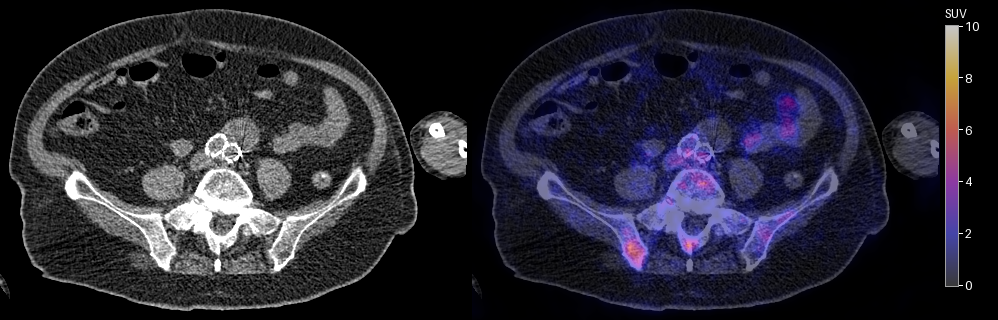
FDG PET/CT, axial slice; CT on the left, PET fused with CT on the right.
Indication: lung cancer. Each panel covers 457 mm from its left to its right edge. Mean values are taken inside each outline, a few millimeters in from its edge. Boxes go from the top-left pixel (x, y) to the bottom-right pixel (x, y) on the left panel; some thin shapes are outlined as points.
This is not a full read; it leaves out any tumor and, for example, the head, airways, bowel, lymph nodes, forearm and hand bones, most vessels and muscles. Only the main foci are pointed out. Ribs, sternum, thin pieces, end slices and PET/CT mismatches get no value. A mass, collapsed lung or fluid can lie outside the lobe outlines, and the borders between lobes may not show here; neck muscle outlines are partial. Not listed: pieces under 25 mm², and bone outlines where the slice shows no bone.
Pelvic level.
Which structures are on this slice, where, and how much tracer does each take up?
Left common iliac artery at (222, 144) to (241, 163). The right common iliac artery is at (205, 135) to (226, 157), SUVmean about 2.6. The right common iliac vein is at (188, 153) to (206, 172). Left deep back muscles (225, 244) to (264, 274): SUVmean about 0.8. Right deep back muscles, (177, 239) to (210, 274), SUVmean about 0.9. Right gluteus maximus at (128, 253) to (147, 266). Left gluteus medius, outline (348, 199) (353, 201) (352, 209) (335, 226) (309, 243) (301, 244) (308, 228), SUVmean about 0.9. Right gluteus medius outline (80, 201) (106, 208) (135, 227) (146, 239) (146, 246) (111, 234) (94, 223) (77, 209): SUVmean about 1.0. Left psoas, (257, 159) to (289, 197), SUVmean about 0.8. Left iliacus at (294, 201) to (324, 212). Right psoas (144, 165) to (183, 198): SUVmean about 1.2. The right iliacus is at (114, 199) to (146, 210). Left ilium, outline (357, 167) (366, 178) (364, 189) (311, 223) (296, 241) (292, 258) (279, 271) (274, 271) (268, 250) (284, 221) (288, 216) (309, 215) (326, 207) (341, 192), SUVmean about 1.8. The right ilium is at outline (74, 170) (81, 171) (100, 195) (123, 210) (137, 215) (156, 213) (159, 216) (167, 238) (175, 247) (167, 271) (157, 264) (147, 238) (135, 224) (98, 201) (68, 195) (65, 181), SUVmean about 1.5 outside the focus. The sacrum is at (164, 201) to (281, 254), SUVmean about 1.7. The vertebra is at (194, 168) to (252, 204), SUVmean about 2.5.
There is a focus of increased uptake in the right ilium (peak SUV 5.7 in this picture), at (154, 241) to (170, 264).